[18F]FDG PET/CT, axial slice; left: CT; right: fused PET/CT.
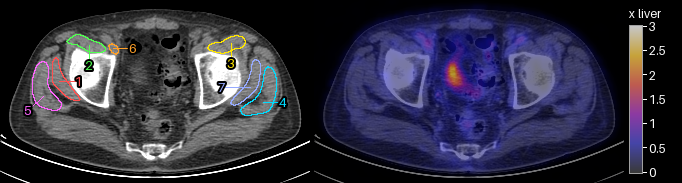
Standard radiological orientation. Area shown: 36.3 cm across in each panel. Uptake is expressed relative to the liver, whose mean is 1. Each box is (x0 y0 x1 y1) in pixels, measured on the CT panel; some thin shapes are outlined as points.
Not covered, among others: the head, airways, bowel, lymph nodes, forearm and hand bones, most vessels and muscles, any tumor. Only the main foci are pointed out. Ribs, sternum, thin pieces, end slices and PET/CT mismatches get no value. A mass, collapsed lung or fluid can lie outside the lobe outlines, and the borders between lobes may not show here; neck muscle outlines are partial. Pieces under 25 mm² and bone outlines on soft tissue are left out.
Pelvis.
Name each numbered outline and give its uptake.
1: right gluteus minimus, mean uptake 0.3 times the liver's
2: right iliopsoas, mean uptake 0.4 times the liver's
3: left iliopsoas, mean uptake 0.3 times the liver's
4: left gluteus medius, mean uptake 0.3 times the liver's
5: right gluteus medius, mean uptake 0.3 times the liver's
6: right external iliac or femoral vein
7: left gluteus minimus, mean uptake 0.3 times the liver's
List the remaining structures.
Left external iliac or femoral artery: (201 37 211 44)
Right external iliac or femoral artery: (102 36 111 44)
Left external iliac or femoral vein: (191 43 202 54)
Left gluteus maximus: (184 115 269 153); mean uptake 0.3 times the liver's
Right gluteus maximus: (38 110 124 154); mean uptake 0.3 times the liver's
Left ilium and acetabulum: (195 52 239 108); mean uptake 0.2 times the liver's
Right ilium and acetabulum: (70 49 114 107); mean uptake 0.3 times the liver's
Sacrum: (126 142 181 158); mean uptake 0.3 times the liver's
Left femur: (215 67 236 83)
There is also increased uptake at (136 66 142 80) (peak uptake 2.5 times the liver's mean).